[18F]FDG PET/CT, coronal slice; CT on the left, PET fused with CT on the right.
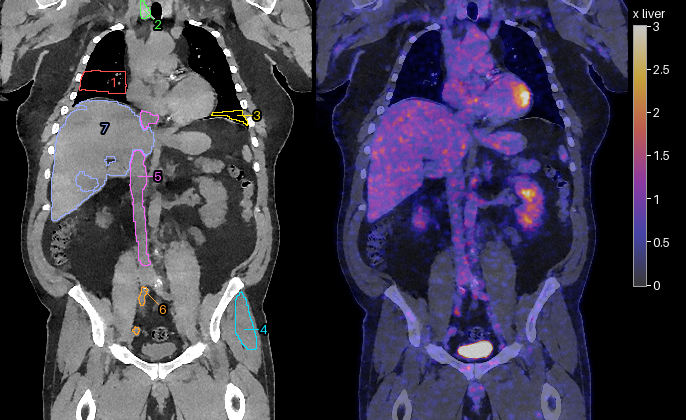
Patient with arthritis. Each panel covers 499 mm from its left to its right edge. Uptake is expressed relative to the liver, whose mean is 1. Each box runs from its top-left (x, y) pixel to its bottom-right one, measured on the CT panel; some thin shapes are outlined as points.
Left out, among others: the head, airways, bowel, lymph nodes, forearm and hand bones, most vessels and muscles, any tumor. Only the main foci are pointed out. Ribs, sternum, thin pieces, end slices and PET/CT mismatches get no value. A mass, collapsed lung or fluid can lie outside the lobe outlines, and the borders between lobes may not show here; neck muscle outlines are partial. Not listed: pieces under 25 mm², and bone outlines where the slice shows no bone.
The plane lies in the middle of the trunk.
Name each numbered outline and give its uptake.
1: right middle lobe, mean uptake 0.2 times the liver's
2: right thyroid lobe, mean uptake 0.7 times the liver's
3: left lower lobe
4: left gluteus medius, mean uptake 0.2 times the liver's
5: inferior vena cava, mean uptake 0.8 times the liver's
6: right iliac or femoral artery
7: liver, here 1.0 times the whole liver's mean
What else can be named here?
Left adrenal gland: (166, 164) to (177, 178)
Urinary bladder: (141, 341) to (174, 359); peak above 3 times the liver's mean, the top of the scale
Left kidney: (196, 176) to (226, 226); mean uptake 1.6 times the liver's
Right kidney: (96, 214) to (106, 225)
Right lower lobe: outline (82, 90) (123, 94) (125, 99) (119, 100) (112, 96) (105, 96) (108, 96) (108, 94) (96, 94) (86, 96) (74, 103) (77, 91)
Left upper lobe: (182, 25) to (242, 111); mean uptake 0.2 times the liver's
Right upper lobe: (85, 30) to (123, 70); mean uptake 0.2 times the liver's
Pancreas: (196, 157) to (223, 171); mean uptake 0.7 times the liver's
Spleen: (243, 144) to (251, 160); mean uptake 0.8 times the liver's
Stomach: (161, 131) to (210, 153); mean uptake 0.9 times the liver's
Left thyroid lobe: (163, 0) to (171, 16); mean uptake 0.8 times the liver's
Myocardium: outline (185, 74) (198, 74) (208, 81) (213, 89) (213, 106) (209, 113) (201, 118) (187, 123) (177, 123) (172, 121) (169, 115) (176, 117) (193, 115) (202, 109) (207, 99) (204, 87) (196, 80) (190, 80) (174, 88) (179, 77); mean uptake 1.3 times the liver's
Left atrium: (161, 91) to (171, 110)
Right atrium: (127, 80) to (158, 113); mean uptake 0.9 times the liver's
Left ventricle: (169, 81) to (206, 116); mean uptake 1.0 times the liver's
Aorta: (138, 34) to (173, 84) and (147, 191) to (160, 243); mean uptake 0.8 times the liver's
Left iliac artery: (155, 275) to (171, 299); mean uptake 0.8 times the liver's
Left external iliac vein: (175, 315) to (184, 336)
Left common iliac vein: (147, 271) to (156, 285)
Right common iliac vein: (139, 269) to (147, 284)
Right external iliac vein: (127, 331) to (135, 343)
Portal and splenic vein: (194, 157) to (200, 160)
Pulmonary artery: (157, 55) to (175, 73); mean uptake 0.9 times the liver's
Right gluteus medius: (57, 309) to (76, 361); mean uptake 0.2 times the liver's
Left gluteus minimus: (221, 302) to (238, 351); mean uptake 0.2 times the liver's
Right gluteus minimus: (75, 302) to (89, 344); mean uptake 0.2 times the liver's
Left iliopsoas: (169, 245) to (227, 339) and (213, 352) to (229, 384); mean uptake 0.2 times the liver's
Right iliopsoas: (85, 254) to (135, 341) and (89, 362) to (101, 386); mean uptake 0.2 times the liver's
Left ilium: outline (232, 277) (238, 277) (242, 281) (242, 288) (235, 292) (221, 312) (218, 325) (219, 336) (217, 340) (213, 340) (210, 334) (210, 320); mean uptake 0.6 times the liver's
Left hip bone: outline (197, 342) (201, 342) (204, 346) (199, 355) (196, 355) (195, 358) (186, 363) (175, 366) (167, 372) (164, 378) (160, 378) (160, 362) (174, 360) (185, 349) (195, 345); mean uptake 0.7 times the liver's
Right ilium: outline (74, 285) (79, 286) (101, 322) (103, 334) (103, 344) (101, 345) (96, 344) (93, 340) (91, 319) (85, 307) (69, 294) (69, 289); mean uptake 0.4 times the liver's
Right acetabulum and pubic bone: outline (112, 344) (125, 347) (140, 360) (149, 364) (156, 364) (155, 378) (151, 378) (145, 370) (134, 363) (124, 363) (118, 359) (108, 346); mean uptake 0.6 times the liver's
Left femur: (224, 382) to (244, 419); mean uptake 0.2 times the liver's
Right femur: (76, 389) to (94, 419); mean uptake 0.2 times the liver's
Left humerus: (247, 0) to (275, 13); mean uptake 0.3 times the liver's
Right humerus: (37, 0) to (59, 6)
Right scapula: (57, 0) to (65, 8)
Right ribs: (110, 24) to (123, 30) and (93, 36) to (99, 41) and (82, 55) to (88, 63) and (76, 74) to (81, 80) and (70, 92) to (76, 99) and (61, 106) to (67, 114) and (52, 124) to (58, 133) and (49, 146) to (52, 153) and (45, 169) to (48, 178) and (42, 205) to (48, 209)
Left ribs: (188, 20) to (199, 25) and (211, 31) to (218, 36) and (223, 49) to (229, 55) and (230, 66) to (235, 73) and (235, 85) to (240, 91) and (240, 100) to (246, 108) and (247, 117) to (253, 125) and (251, 137) to (257, 146) and (254, 164) to (258, 170)
Increased uptake in or close to the left kidney lies at (205, 190) to (218, 200) and (208, 216) to (214, 223); brightest of these: peak above 3 times the liver's mean, the top of the scale.